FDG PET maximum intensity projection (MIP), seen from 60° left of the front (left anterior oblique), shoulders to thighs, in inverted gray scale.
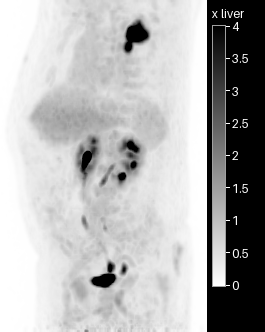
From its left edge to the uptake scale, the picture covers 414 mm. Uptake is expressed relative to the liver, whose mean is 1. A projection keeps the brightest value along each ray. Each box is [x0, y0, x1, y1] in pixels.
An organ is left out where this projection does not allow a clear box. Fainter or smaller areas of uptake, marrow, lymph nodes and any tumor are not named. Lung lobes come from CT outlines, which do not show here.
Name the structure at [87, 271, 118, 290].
Urinary bladder, peak over 4 x liver, where the scale ends.
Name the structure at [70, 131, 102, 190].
Right kidney, peak over 4 x liver, where the scale ends.
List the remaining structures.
Liver: [27, 89, 119, 160]; projected value about 1.1 x the liver's mean
Left kidney: [106, 131, 147, 190]; peak over 4 x liver, where the scale ends
Spleen: [117, 91, 169, 157]; projected value about 0.9 x the liver's mean
An area of increased uptake lies in the left lung field, in or next to the left upper lobe, covering [121, 17, 151, 55]; peak over 4 x liver, where the scale ends.
Further increased uptake at [106, 261, 116, 272], [120, 264, 127, 275] and [100, 174, 108, 185] (brightest of these: peak over 4 x liver, where the scale ends) lies outside the named organs, though on this projection it may overlap them.